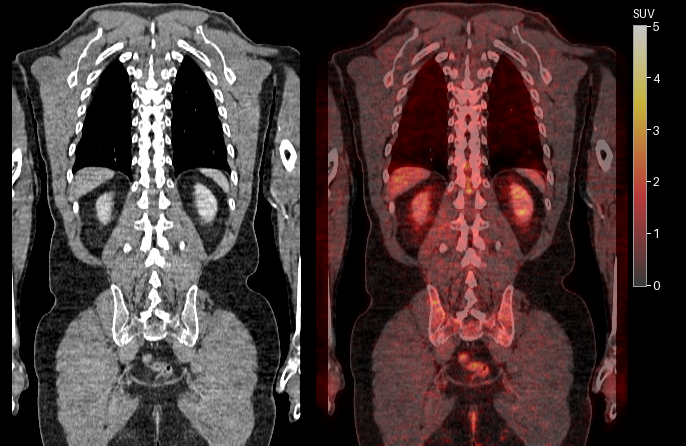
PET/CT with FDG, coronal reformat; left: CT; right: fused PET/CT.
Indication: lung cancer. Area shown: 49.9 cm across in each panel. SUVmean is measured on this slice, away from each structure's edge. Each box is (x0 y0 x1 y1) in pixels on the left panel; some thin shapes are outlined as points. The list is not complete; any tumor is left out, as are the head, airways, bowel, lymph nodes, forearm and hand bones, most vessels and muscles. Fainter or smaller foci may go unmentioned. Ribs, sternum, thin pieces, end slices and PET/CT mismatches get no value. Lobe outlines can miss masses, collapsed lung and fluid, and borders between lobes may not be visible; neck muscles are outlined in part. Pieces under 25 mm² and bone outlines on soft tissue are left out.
The plane lies in the back part of the trunk.
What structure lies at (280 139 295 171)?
Left humerus, mean SUV 0.3.
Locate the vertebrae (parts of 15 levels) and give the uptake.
At (151 41 154 48) and (133 52 138 61) and (165 52 168 61) and (149 56 152 63) and (147 66 153 76) and (134 69 140 78) and (161 69 168 80) and (145 77 156 87) and (136 88 165 104) and (139 105 164 121) and (139 120 149 138) and (153 122 163 138) and (139 139 149 153) and (153 139 163 155) and (139 152 148 170) and (154 152 163 166) and (140 169 148 186) and (155 169 164 186) and (138 191 146 207) and (159 191 168 207) and (134 214 150 248) and (157 214 171 244) and (162 236 168 248) and (140 238 146 250) and (179 242 184 248) and (124 244 130 250) and (144 247 165 267) and (149 272 160 286) and (148 289 160 304); mean SUV 1.3.
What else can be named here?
Right gluteus maximus: (59 309 131 445); mean SUV 0.5
Right kidney: (94 191 114 224)
Left gluteus medius: (197 289 213 325); mean SUV 0.5
Sacrum: (124 305 184 342); mean SUV 1.3
Right scapula: outline 99,28 101,30 100,35 96,40 91,41 84,55 80,58 78,62 76,69 75,85 69,87 68,85 69,75 76,68 80,54 82,53 83,49 87,46 89,41 97,35; mean SUV 1.2
Right humerus: (11 148 20 181); mean SUV 0.4
Right ribs: outline 116,43 121,43 123,46 119,50 112,51 109,55 94,65 98,56 and (121 52 130 61) and (127 66 134 74) and (87 71 98 83) and (132 82 136 91) and (80 88 89 100) and (133 99 138 108) and (77 107 84 117) and (132 116 137 125) and (76 124 81 134) and (132 135 137 141) and (68 144 74 155) and (132 157 136 164) and (66 171 71 181) and (132 182 137 190) and (73 202 76 211)
Right paraspinal muscles: (112 253 147 308) and (129 26 149 80); mean SUV 0.7
Spleen: (200 169 229 192); mean SUV 1.3
Right gluteus medius: (96 289 112 325); mean SUV 0.6
Left scapula: outline 199,26 200,26 200,27 201,28 201,31 202,32 203,35 205,37 205,38 206,39 207,39 207,40 208,41 210,41 210,42 211,43 213,43 213,44 214,45 215,45 215,46 216,47 217,47 218,50 221,52 221,53 223,56 223,61 224,62 224,65 226,67 229,67 229,68 230,69 231,69 231,70 232,71 232,74 233,75 234,75 234,80 233,80 231,82 231,83 229,83 229,82 227,80 226,80 226,79 225,78 225,75 224,74 224,64 222,61 222,58 221,57 219,52 217,50 216,50 216,49 215,48 214,48 213,45 212,44 211,44 211,43 210,42 205,42 205,41 204,40 204,37 201,33 197,33 197,28 198,28 199,27; mean SUV 1.0
Left paraspinal muscles: (162 244 196 304) and (154 26 170 72); mean SUV 0.6
Liver: (72 167 114 196); mean SUV 1.8
Left gluteus maximus: (182 309 253 445); mean SUV 0.5
Upper lobe of the right lung: (99 58 118 76)
Lower lobe of the left lung: (171 56 229 173); mean SUV 0.5
Left ribs: outline 178,41 184,41 185,44 194,51 201,52 207,58 209,66 191,51 178,46 and (171 51 181 61) and (169 67 175 76) and (206 73 217 83) and (166 82 170 91) and (216 90 222 102) and (165 99 169 108) and (218 107 226 119) and (165 116 170 125) and (223 124 229 136) and (165 135 170 143) and (228 144 234 156) and (166 156 170 164) and (232 171 236 185) and (166 180 172 186) and (230 199 234 209)
Right iliac bone: (110 285 128 346); mean SUV 1.6
Left kidney: (194 182 217 222)
Left iliac bone: (182 285 198 346); mean SUV 1.6
Lower lobe of the right lung: (72 62 132 177); mean SUV 0.6